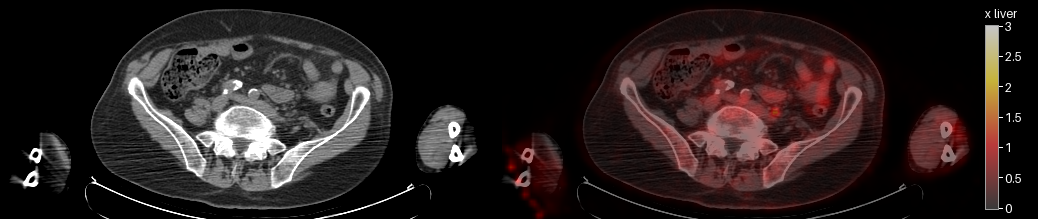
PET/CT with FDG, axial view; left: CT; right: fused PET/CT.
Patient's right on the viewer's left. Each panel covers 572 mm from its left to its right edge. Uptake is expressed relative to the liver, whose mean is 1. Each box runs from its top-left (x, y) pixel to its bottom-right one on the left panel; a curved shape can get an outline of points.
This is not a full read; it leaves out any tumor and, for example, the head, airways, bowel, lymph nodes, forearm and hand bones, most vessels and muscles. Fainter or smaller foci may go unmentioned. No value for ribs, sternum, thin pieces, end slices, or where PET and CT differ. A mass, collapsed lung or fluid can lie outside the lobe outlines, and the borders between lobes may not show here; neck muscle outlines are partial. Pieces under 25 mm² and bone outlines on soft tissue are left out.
The slice passes through the pelvis.
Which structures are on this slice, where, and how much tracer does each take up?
[{"structure": "left common iliac artery", "location": "(248, 89) to (259, 98)"}, {"structure": "right iliac artery", "location": "(222, 80) to (240, 93)"}, {"structure": "left iliac vein", "location": "outline (234, 94) (241, 94) (266, 103) (276, 112) (277, 118) (272, 118) (251, 106) (238, 102) (233, 98)"}, {"structure": "right common iliac vein", "location": "(212, 95) to (226, 110)"}, {"structure": "left deep back muscles", "location": "(241, 164) to (268, 190)", "uptake": "mean uptake 0.4 times the liver's"}, {"structure": "right deep back muscles", "location": "(205, 155) to (231, 185)", "uptake": "mean uptake 0.3 times the liver's"}, {"structure": "left gluteus medius", "location": "outline (365, 109) (368, 113) (367, 126) (362, 138) (355, 145) (317, 166) (299, 171) (301, 164) (312, 153) (341, 135)", "uptake": "mean uptake 0.3 times the liver's"}, {"structure": "right gluteus medius", "location": "outline (133, 101) (172, 138) (180, 152) (179, 159) (140, 123) (131, 107)", "uptake": "mean uptake 0.2 times the liver's"}, {"structure": "left iliacus", "location": "outline (348, 102) (349, 109) (346, 118) (337, 128) (328, 133) (309, 138) (328, 129) (342, 113)"}, {"structure": "left psoas", "location": "(297, 116) to (308, 124)"}, {"structure": "right psoas", "location": "(186, 99) to (209, 123)", "uptake": "mean uptake 0.3 times the liver's"}, {"structure": "right iliacus", "location": "(160, 110) to (179, 121)"}, {"structure": "left ilium", "location": "outline (358, 87) (365, 88) (369, 95) (356, 118) (338, 134) (311, 150) (296, 166) (288, 181) (273, 187) (272, 168) (286, 152) (301, 143) (330, 136) (342, 127) (350, 112) (353, 93)", "uptake": "mean uptake 0.5 times the liver's"}, {"structure": "right ilium", "location": "outline (133, 78) (140, 81) (150, 105) (179, 126) (195, 143) (205, 161) (200, 176) (187, 168) (183, 154) (172, 135) (129, 92) (128, 86)", "uptake": "mean uptake 0.5 times the liver's"}, {"structure": "sacrum", "location": "(248, 135) to (284, 154) and (196, 131) to (231, 149)", "uptake": "mean uptake 0.5 times the liver's"}, {"structure": "vertebra", "location": "(217, 107) to (271, 137) and (220, 147) to (232, 156) and (247, 152) to (256, 159)", "uptake": "mean uptake 0.6 times the liver's"}]